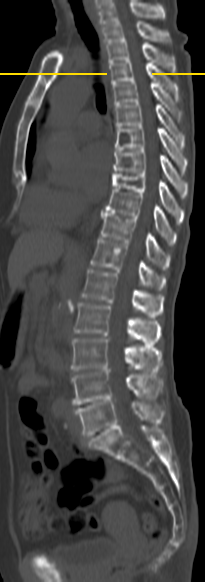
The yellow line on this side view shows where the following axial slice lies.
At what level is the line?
The line crosses the T4 vertebral body.
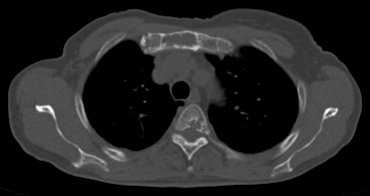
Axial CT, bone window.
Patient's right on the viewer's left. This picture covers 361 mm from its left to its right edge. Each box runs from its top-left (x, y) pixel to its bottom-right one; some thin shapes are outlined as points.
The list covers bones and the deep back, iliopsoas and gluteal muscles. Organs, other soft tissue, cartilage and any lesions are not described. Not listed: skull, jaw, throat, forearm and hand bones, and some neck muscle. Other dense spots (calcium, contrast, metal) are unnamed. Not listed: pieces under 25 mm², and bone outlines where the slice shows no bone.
Structures:
- T4: (175, 105) to (207, 132) and (172, 138) to (207, 158)
- Left rib 2: (252, 41) to (276, 60)
- Left rib 3: (297, 82) to (305, 110)
- Left rib 4: (276, 131) to (298, 157)
- Left rib 5: (215, 142) to (245, 159)
- Right rib 2: (94, 34) to (124, 61)
- Right rib 3: (75, 94) to (88, 129)
- Right rib 4: (103, 148) to (127, 161)
- Sternum: (157, 30) to (219, 51)
- Left scapula: outline (328, 107) (337, 108) (337, 112) (325, 119) (315, 138) (293, 155) (290, 160) (291, 169) (272, 175) (275, 166) (286, 160) (314, 136) (320, 127) (322, 115)
- Right scapula: outline (43, 104) (52, 107) (62, 134) (84, 152) (105, 160) (107, 169) (91, 162) (80, 166) (73, 164) (79, 158) (79, 152) (60, 135) (53, 117) (36, 109) (36, 105)
- Left paraspinal muscles: (194, 150) to (222, 172)
- Right paraspinal muscles: (154, 148) to (184, 170)